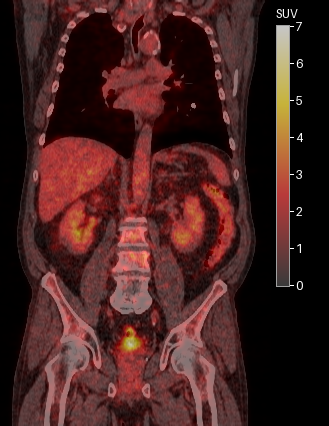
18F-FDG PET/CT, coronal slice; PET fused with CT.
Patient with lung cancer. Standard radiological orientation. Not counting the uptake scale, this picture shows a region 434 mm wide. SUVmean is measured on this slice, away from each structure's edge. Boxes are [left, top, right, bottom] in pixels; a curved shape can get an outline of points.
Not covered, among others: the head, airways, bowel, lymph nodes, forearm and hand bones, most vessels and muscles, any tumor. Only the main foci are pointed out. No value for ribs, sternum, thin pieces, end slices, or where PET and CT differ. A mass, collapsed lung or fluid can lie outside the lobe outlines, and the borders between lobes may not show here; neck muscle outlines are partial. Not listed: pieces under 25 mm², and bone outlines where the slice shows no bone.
The plane lies in the middle of the trunk.
The left adrenal gland is at [156, 173, 167, 183]. The right adrenal gland is at [106, 167, 114, 179]. The urinary bladder is at [128, 343, 135, 348]. Left kidney, [170, 195, 204, 250], SUVmean about 2.6. The right kidney is at [59, 199, 92, 252] and [93, 195, 99, 200], SUVmean about 2.6. Liver [38, 137, 117, 220]: SUVmean about 2.3. Left lower lobe, [151, 94, 230, 155], SUVmean about 0.3. The right lower lobe is at [43, 96, 134, 157], SUVmean about 0.4. The right middle lobe is at [57, 86, 102, 98]. Left upper lobe [159, 15, 219, 106]: SUVmean about 0.4. The right upper lobe is at [57, 13, 122, 93], SUVmean about 0.4. The spleen is at outline 182,145 188,145 189,146 197,146 198,148 202,148 203,150 206,150 207,152 210,152 211,154 213,154 214,156 216,156 216,157 218,158 218,159 220,160 222,163 223,163 228,173 228,181 230,182 230,183 229,183 228,185 220,185 219,182 217,181 217,178 215,177 215,175 213,174 212,172 210,172 210,171 208,170 207,168 207,163 206,162 206,160 204,159 202,155 197,155 196,153 191,153 190,151 182,151 181,149 173,149 172,151 173,148 174,148 175,146 181,146, SUVmean about 1.7. Stomach at [156, 152, 167, 160]. Left thyroid lobe: [144, 8, 152, 22]. Right thyroid lobe [125, 0, 136, 22]: SUVmean about 1.3. The left atrium is at [120, 86, 153, 112], SUVmean about 1.8. The aorta is at [132, 122, 152, 202] and [139, 36, 158, 53], SUVmean about 2.0. The portal and splenic vein is at [172, 171, 188, 174]. Pulmonary artery [106, 69, 143, 89] and [146, 62, 165, 76]: SUVmean about 1.5. Left gluteus medius [214, 295, 232, 354]: SUVmean about 0.8. Right gluteus medius [27, 298, 48, 356]: SUVmean about 0.8. Left gluteus minimus [201, 304, 216, 356]: SUVmean about 0.8. Right gluteus minimus, [46, 295, 61, 350], SUVmean about 0.9. The left iliopsoas is at outline 151,223 155,223 159,243 169,250 179,270 182,306 185,306 192,298 199,295 208,283 212,283 211,290 202,303 181,322 173,326 168,324 166,313 154,284 154,261 151,254 153,244 151,243 149,232, SUVmean about 0.8. Right iliopsoas [59, 225, 111, 322]: SUVmean about 0.8. Left ilium and acetabulum, outline 219,278 225,283 226,290 214,300 205,313 199,330 199,339 202,346 199,348 184,346 172,354 170,352 167,355 166,365 161,371 159,367 160,357 170,330 185,321 203,303 209,296 215,280, SUVmean about 1.3. The left inferior pubic (ischiopubic) ramus is at [142, 383, 149, 397]. Right ilium and acetabulum outline 46,272 53,272 62,296 73,311 92,328 100,358 98,369 93,363 92,352 89,350 88,354 80,346 64,344 60,341 64,329 62,315 55,298 42,286 42,278: SUVmean about 1.3. The right inferior pubic (ischiopubic) ramus is at [107, 383, 115, 397]. Sacrum, [113, 300, 146, 312], SUVmean about 0.5. The left clavicle is at [177, 0, 181, 1]. The left femur is at [171, 343, 216, 425], SUVmean about 0.9. The right femur is at [44, 342, 88, 425], SUVmean about 0.9. Left scapula at [233, 69, 236, 95]. The vertebrae (parts of four levels) are at [125, 216, 137, 220] and [119, 227, 145, 245] and [114, 251, 149, 271] and [114, 276, 149, 297], SUVmean about 1.7. Right ribs at [95, 9, 105, 12] and [78, 11, 88, 16] and [67, 21, 75, 27] and [62, 36, 67, 42] and [59, 49, 64, 55] and [57, 64, 62, 72] and [52, 81, 58, 91] and [46, 103, 53, 115] and [39, 133, 45, 144] and [34, 169, 36, 179]. Left ribs at [173, 11, 183, 14] and [191, 17, 202, 22] and [204, 26, 212, 33] and [210, 41, 216, 46] and [214, 54, 219, 61] and [215, 69, 220, 78] and [219, 88, 223, 98] and [222, 111, 228, 123] and [229, 139, 233, 147] and [233, 169, 237, 179].
On PET there is increased uptake at [74, 231, 80, 235], in or next to the right kidney (peak SUV 4.8 in this picture).
There is increased uptake at [128, 328, 131, 333] (peak SUV 4.5 in this picture).